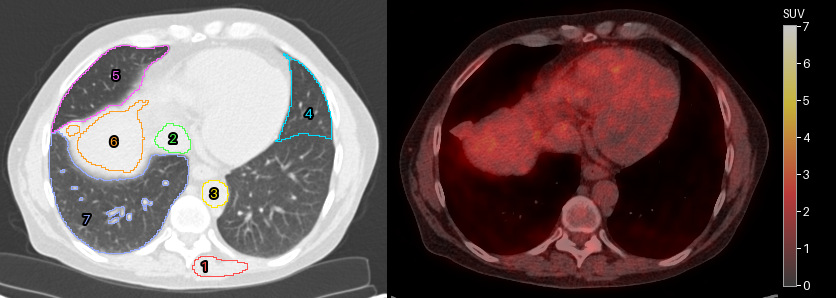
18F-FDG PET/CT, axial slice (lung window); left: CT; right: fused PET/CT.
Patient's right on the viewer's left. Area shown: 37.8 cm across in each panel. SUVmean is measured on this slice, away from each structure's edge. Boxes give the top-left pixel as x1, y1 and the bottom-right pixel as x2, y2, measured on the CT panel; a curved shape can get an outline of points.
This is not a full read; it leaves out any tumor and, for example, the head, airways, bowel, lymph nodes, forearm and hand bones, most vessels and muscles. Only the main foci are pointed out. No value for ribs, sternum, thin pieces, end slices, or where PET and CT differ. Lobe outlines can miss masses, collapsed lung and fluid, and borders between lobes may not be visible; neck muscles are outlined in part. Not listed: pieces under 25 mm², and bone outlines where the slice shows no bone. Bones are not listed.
Lower chest and upper abdomen.
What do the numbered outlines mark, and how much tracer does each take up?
1: left deep back muscles, SUVmean 1.0
2: inferior vena cava, SUVmean 1.8
3: aorta, SUVmean 1.3
4: left upper lobe, SUVmean 0.4
5: right middle lobe, SUVmean 0.3
6: liver, SUVmean 2.3
7: right lower lobe, SUVmean 0.6
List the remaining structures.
Left lower lobe: x1=217 y1=134 x2=334 y2=258; SUVmean 0.4
Myocardium: outline 266,66 281,71 290,83 290,105 281,129 265,147 248,158 239,161 222,158 203,138 206,116 243,77; SUVmean 1.6
Left ventricle: x1=212 y1=74 x2=284 y2=150; SUVmean 1.5
Right ventricle: x1=180 y1=48 x2=267 y2=113; SUVmean 2.0
Right deep back muscles: x1=134 y1=253 x2=184 y2=273; SUVmean 0.9